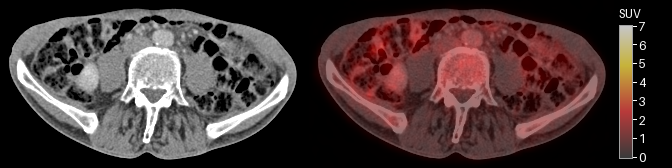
FDG PET/CT, axial view; CT on the left, PET fused with CT on the right.
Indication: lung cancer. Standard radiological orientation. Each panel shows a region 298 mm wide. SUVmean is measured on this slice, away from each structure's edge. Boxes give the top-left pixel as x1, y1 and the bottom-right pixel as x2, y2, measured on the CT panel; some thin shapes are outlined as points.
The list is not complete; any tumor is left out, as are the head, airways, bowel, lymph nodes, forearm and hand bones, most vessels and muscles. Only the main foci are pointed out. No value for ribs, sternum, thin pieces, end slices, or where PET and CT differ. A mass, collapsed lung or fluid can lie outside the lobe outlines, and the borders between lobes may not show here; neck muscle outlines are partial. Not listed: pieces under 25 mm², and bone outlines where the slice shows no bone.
Lower abdomen, at the iliac crests.
Right kidney: x1=78 y1=64 x2=97 y2=89. Aorta: x1=156 y1=30 x2=172 y2=43. Left common iliac artery at x1=166 y1=36 x2=171 y2=45. Left deep back muscles, x1=156 y1=112 x2=203 y2=155, SUVmean 0.6. Right deep back muscles, x1=98 y1=107 x2=143 y2=154, SUVmean 0.6. Left gluteus medius at x1=244 y1=115 x2=262 y2=128. Right gluteus medius at outline 36,96 71,116 75,125 69,125 50,114 39,105. Left psoas, x1=184 y1=55 x2=214 y2=94, SUVmean 0.7. Right psoas, x1=98 y1=49 x2=126 y2=89, SUVmean 0.7. The right iliacus is at x1=47 y1=87 x2=82 y2=106. Left ilium outline 286,73 288,86 282,99 214,139 207,135 209,124 228,120 262,103: SUVmean 1.1. Right ilium, outline 18,60 25,64 32,79 56,100 83,112 94,113 97,118 94,131 87,132 71,115 24,85 16,74, SUVmean 1.3. Vertebra, x1=121 y1=47 x2=186 y2=142, SUVmean 1.8.